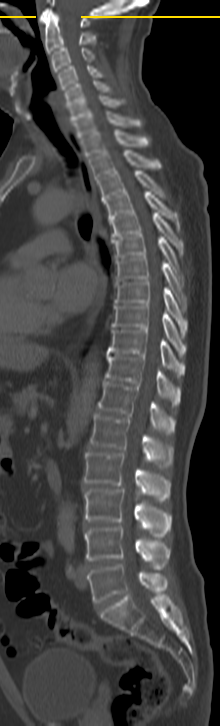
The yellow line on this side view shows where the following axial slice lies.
Level: C1.
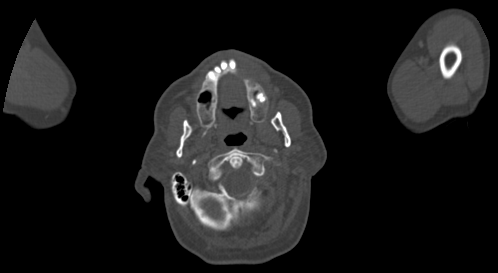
CT, axial slice, bone window.
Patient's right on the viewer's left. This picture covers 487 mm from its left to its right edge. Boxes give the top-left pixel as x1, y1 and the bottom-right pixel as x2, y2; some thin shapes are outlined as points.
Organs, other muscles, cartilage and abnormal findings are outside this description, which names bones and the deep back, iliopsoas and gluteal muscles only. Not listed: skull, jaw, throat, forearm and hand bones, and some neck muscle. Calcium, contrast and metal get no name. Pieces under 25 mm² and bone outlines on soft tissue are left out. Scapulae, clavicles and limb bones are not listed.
C1 vertebra: outline 232,149 257,152 271,157 271,161 266,159 263,173 255,174 252,171 254,165 247,158 232,154 216,168 220,174 212,179 209,176 209,160. Part of C2 at x1=231 y1=157 x2=242 y2=167.